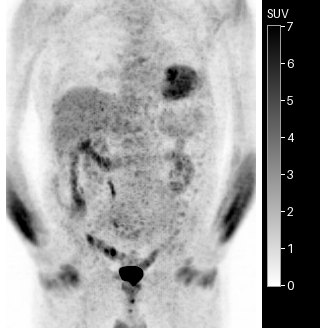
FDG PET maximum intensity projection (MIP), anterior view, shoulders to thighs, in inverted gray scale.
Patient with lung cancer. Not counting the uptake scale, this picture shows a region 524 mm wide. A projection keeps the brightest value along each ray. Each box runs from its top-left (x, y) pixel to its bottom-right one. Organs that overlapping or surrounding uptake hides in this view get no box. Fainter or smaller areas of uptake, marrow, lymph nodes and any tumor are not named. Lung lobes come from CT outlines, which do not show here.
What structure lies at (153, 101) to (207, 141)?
Spleen, projected value about SUV 2.3.
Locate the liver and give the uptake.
At (51, 86) to (152, 160); projected value about SUV 3.2.
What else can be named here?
Urinary bladder: (117, 263) to (145, 300); peak above SUV 7, the top of the scale
Right kidney: (77, 133) to (112, 184); peak SUV 6.0 in this picture
Left kidney: (163, 144) to (197, 198); peak SUV 5.0 in this picture
Heart: (124, 57) to (204, 102); peak above SUV 7, the top of the scale
An area of increased uptake lies in or next to an elbow, forearm or hand, covering (6, 189) to (37, 244); peak above SUV 7, the top of the scale. An area of increased uptake lies in or next to an elbow, forearm or hand, covering (221, 171) to (254, 241); peak above SUV 7, the top of the scale. There is a focus of increased uptake in or next to an elbow, forearm or hand (peak SUV 6.2 in this picture), at (59, 270) to (79, 285). A focus of increased uptake lies in or next to an elbow, forearm or hand, at (178, 267) to (194, 283); peak SUV 4.9 in this picture. Focal uptake in or next to an elbow, forearm or hand, at (202, 275) to (211, 285): peak SUV 4.7 in this picture. A focus of increased uptake lies in the chest, left of the midline, at (124, 56) to (148, 70); peak SUV 4.6 in this picture.
Further areas of uptake project over the abdomen or pelvis at (70, 168) to (86, 211), (86, 139) to (112, 168), (138, 249) to (156, 270), (86, 233) to (95, 246), (105, 246) to (118, 256) and (101, 245) to (117, 259); highest among them: peak above SUV 7, the top of the scale.